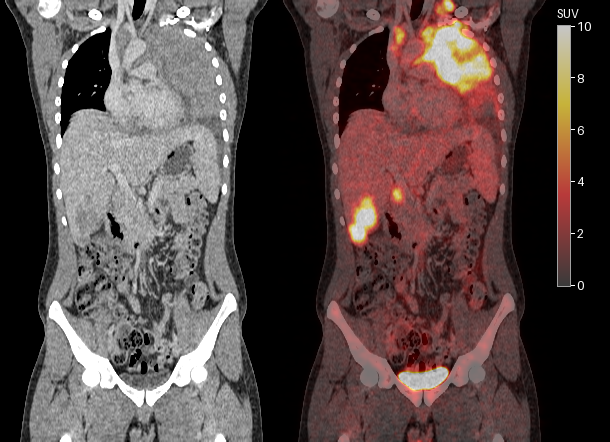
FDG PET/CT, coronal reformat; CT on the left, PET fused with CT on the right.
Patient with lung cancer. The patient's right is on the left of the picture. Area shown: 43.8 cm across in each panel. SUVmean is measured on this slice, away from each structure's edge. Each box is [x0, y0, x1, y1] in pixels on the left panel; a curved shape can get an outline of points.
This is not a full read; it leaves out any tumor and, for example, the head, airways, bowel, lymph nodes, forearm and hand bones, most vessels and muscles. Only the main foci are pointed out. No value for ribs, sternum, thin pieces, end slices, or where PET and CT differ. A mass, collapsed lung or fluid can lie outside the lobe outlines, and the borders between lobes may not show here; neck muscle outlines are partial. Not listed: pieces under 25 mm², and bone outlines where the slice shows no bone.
The plane lies in the middle of the trunk.
The urinary bladder is at [121, 369, 168, 387], peak above SUV 10, the top of the scale. Liver, [60, 118, 192, 231] and [88, 225, 97, 233], SUVmean 2.1. The right lower lobe is at [60, 118, 67, 134] and [93, 105, 104, 109] and [85, 107, 90, 108]. Right middle lobe, [60, 79, 108, 119], SUVmean 0.5, well below the liver. Right upper lobe [63, 30, 110, 83]: SUVmean 0.4, well below the liver. The pancreas is at [154, 176, 195, 198] and [133, 212, 141, 222] and [128, 200, 131, 205], SUVmean 1.5, below the liver. The spleen is at [190, 125, 219, 201], SUVmean 2.4, similar to the liver. Stomach, [159, 142, 192, 177], SUVmean 1.6, below the liver. Left thyroid lobe: [144, 0, 153, 12]. Right thyroid lobe: [128, 0, 133, 8]. The myocardium is at outline 162,86 174,90 181,97 183,117 178,124 171,128 154,130 140,124 138,116 141,116 143,120 151,124 166,124 175,117 175,101 167,95 154,93 154,88 161,88, SUVmean 1.9, similar to the liver. Left atrium, [131, 88, 151, 113], SUVmean 1.7, below the liver. Right atrium [104, 82, 132, 123]: SUVmean 1.4, below the liver. The left ventricle is at [140, 92, 175, 123], SUVmean 1.7, below the liver. The aorta is at [121, 41, 144, 72] and [128, 79, 139, 91], SUVmean 1.9, similar to the liver. The left iliac artery is at [172, 333, 176, 342]. Right iliac artery: [107, 326, 113, 334]. Left external iliac vein: [172, 341, 179, 357]. Right external iliac vein: [107, 337, 113, 351]. Inferior vena cava at [123, 204, 130, 226]. Portal and splenic vein, outline 110,163 119,163 120,171 125,176 125,181 133,193 134,203 130,195 121,188 114,172 109,168 105,168 and [147, 184, 159, 205], SUVmean 1.6, below the liver. Pulmonary artery [131, 62, 155, 76]: SUVmean 1.9, similar to the liver. The left gluteus medius is at [219, 313, 238, 364], SUVmean 0.7. Right gluteus medius, [44, 335, 56, 366], SUVmean 0.7. Left gluteus minimus [215, 322, 227, 366]: SUVmean 0.9. The right gluteus minimus is at [54, 326, 69, 362], SUVmean 0.7. Left iliopsoas, [175, 298, 219, 353] and [200, 376, 217, 405], SUVmean 0.9. Right iliopsoas [68, 305, 109, 355] and [71, 386, 85, 407]: SUVmean 1.0. The left ilium, acetabulum and pubic bone are at outline 227,294 232,294 235,300 235,310 229,312 222,320 216,331 214,344 207,359 201,360 193,367 193,370 189,373 188,383 183,385 171,383 153,401 152,405 147,404 146,390 153,390 157,386 164,384 172,371 175,370 180,358 197,349 204,335 217,319, SUVmean 1.6. Right hip bone, outline 52,302 58,303 67,323 91,354 100,356 108,361 115,374 124,384 134,390 142,391 141,404 135,404 117,385 115,387 101,387 100,378 97,379 97,376 91,370 88,370 74,357 67,335 59,324 48,316, SUVmean 1.4. Left clavicle [177, 6, 188, 16]: SUVmean 0.7. The right clavicle is at [89, 9, 100, 20], SUVmean 0.8. Left femur [191, 365, 206, 383] and [214, 433, 225, 441]: SUVmean 0.3. The right femur is at [82, 369, 98, 387] and [60, 435, 70, 441], SUVmean 0.3. Right humerus [38, 0, 59, 16]: SUVmean 0.6. Right ribs at [91, 28, 105, 35] and [72, 45, 78, 51] and [62, 60, 67, 68] and [59, 79, 62, 87] and [56, 97, 59, 106] and [55, 114, 59, 123] and [57, 135, 61, 147] and [55, 163, 59, 173] and [57, 189, 61, 198] and [62, 217, 66, 224]. Left ribs: [184, 30, 194, 36] and [205, 43, 210, 50] and [212, 58, 216, 66] and [215, 77, 221, 85] and [219, 94, 224, 102] and [220, 110, 225, 119] and [223, 131, 227, 139] and [223, 155, 227, 166] and [222, 184, 225, 194].
An area of increased uptake lies in the chest, left of the midline, covering [134, 19, 221, 113]; peak above SUV 10, the top of the scale. There is a focus of increased uptake in the lower neck, left of the midline, next to the left clavicle (peak above SUV 10, the top of the scale), at [156, 0, 177, 18]. There is a focus of increased uptake in the chest, right of the midline (peak SUV 7.9 in this picture), at [112, 26, 127, 55].
There is increased uptake at [70, 195, 98, 242] and [114, 187, 124, 201] (highest among them: peak above SUV 10, the top of the scale).